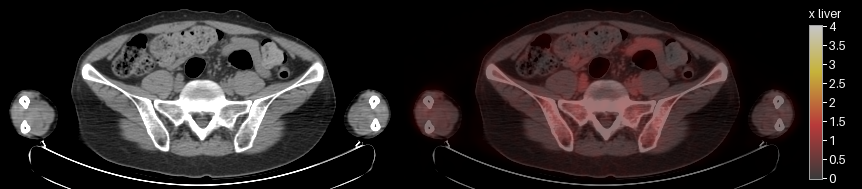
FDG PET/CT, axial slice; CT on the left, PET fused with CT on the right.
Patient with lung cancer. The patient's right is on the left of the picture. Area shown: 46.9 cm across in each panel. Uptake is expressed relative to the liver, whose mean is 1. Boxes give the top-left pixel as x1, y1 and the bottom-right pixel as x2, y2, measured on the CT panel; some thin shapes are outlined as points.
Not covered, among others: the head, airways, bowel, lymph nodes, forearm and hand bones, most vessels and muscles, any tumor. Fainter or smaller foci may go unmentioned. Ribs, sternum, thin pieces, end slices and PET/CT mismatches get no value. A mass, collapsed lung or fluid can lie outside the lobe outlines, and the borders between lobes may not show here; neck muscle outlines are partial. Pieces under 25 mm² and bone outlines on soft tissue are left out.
Pelvis.
[{"structure": "right iliac artery", "location": "x1=176 y1=73 x2=182 y2=79"}, {"structure": "left iliac vein", "location": "x1=221 y1=82 x2=232 y2=94"}, {"structure": "right iliac vein", "location": "x1=173 y1=80 x2=182 y2=91"}, {"structure": "left deep back muscles", "location": "x1=205 y1=132 x2=231 y2=154", "uptake": "mean uptake 0.2 times the liver's"}, {"structure": "right deep back muscles", "location": "x1=171 y1=129 x2=196 y2=154", "uptake": "mean uptake 0.2 times the liver's"}, {"structure": "left gluteus maximus", "location": "x1=257 y1=125 x2=280 y2=145"}, {"structure": "right gluteus maximus", "location": "x1=119 y1=121 x2=147 y2=144", "uptake": "mean uptake 0.2 times the liver's"}, {"structure": "left gluteus medius", "location": "outline 309,83 313,83 315,87 303,102 272,127 262,128 262,123 276,100", "uptake": "mean uptake 0.2 times the liver's"}, {"structure": "right gluteus medius", "location": "outline 90,83 108,87 123,96 137,111 143,124 135,123 108,105 90,88", "uptake": "mean uptake 0.3 times the liver's"}, {"structure": "left iliopsoas", "location": "x1=232 y1=72 x2=290 y2=97", "uptake": "mean uptake 0.3 times the liver's"}, {"structure": "right iliopsoas", "location": "x1=111 y1=71 x2=172 y2=97", "uptake": "mean uptake 0.3 times the liver's"}, {"structure": "left ilium", "location": "outline 316,63 322,68 321,79 285,91 273,99 263,114 251,145 236,151 235,136 248,118 253,102 291,86", "uptake": "mean uptake 0.6 times the liver's"}, {"structure": "right ilium", "location": "outline 86,64 126,92 151,102 154,114 167,132 167,150 161,150 155,145 139,110 127,96 114,87 83,76 82,69", "uptake": "mean uptake 0.6 times the liver's"}, {"structure": "sacrum", "location": "x1=154 y1=96 x2=251 y2=139", "uptake": "mean uptake 0.6 times the liver's"}, {"structure": "vertebra", "location": "x1=187 y1=81 x2=217 y2=88"}]